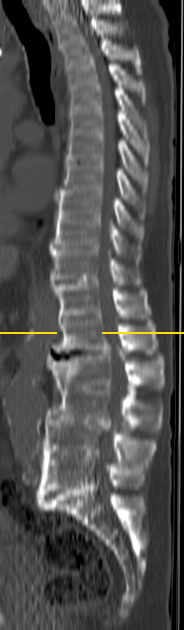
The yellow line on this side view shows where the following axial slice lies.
The line runs through the body of L1.
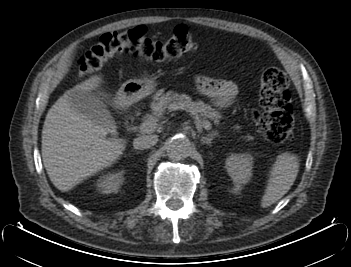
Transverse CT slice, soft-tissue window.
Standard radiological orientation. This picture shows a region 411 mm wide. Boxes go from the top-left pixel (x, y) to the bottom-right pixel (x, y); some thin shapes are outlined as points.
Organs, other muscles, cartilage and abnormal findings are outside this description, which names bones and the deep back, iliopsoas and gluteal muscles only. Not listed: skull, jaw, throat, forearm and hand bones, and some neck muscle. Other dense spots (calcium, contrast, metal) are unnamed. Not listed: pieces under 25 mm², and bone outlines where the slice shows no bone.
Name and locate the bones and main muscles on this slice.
Structures:
- L1: (149, 163) to (199, 242)
- Left rib 10: (306, 154) to (311, 168)
- Left rib 11: (273, 200) to (288, 213)
- Right rib 10: (34, 150) to (40, 172)
- Right rib 11: (64, 205) to (80, 215)
- Left paraspinal muscles: (181, 217) to (222, 243)
- Right paraspinal muscles: (121, 219) to (169, 242)